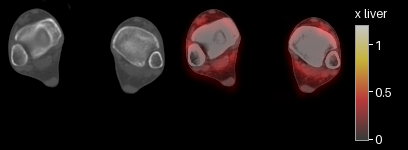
PET/CT with FDG, axial slice (bone window); left: CT; right: fused PET/CT.
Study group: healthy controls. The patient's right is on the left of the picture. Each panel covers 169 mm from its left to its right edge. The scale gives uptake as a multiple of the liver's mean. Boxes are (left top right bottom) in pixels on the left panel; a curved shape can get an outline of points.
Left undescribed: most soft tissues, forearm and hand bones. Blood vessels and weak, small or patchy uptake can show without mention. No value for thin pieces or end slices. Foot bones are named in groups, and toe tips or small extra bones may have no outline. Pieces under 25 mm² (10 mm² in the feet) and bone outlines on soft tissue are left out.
The slice passes through the ankles or feet.
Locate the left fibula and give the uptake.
At (148 50 162 68); mean uptake 0.1 times the liver's.
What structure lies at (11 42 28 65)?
Right fibula, mean uptake 0.1 times the liver's.
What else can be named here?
Right tarsal bones: (26 29 47 46)
Right tibia: (15 18 60 58); mean uptake 0.1 times the liver's
Left tibia: (112 26 158 66); mean uptake 0.1 times the liver's